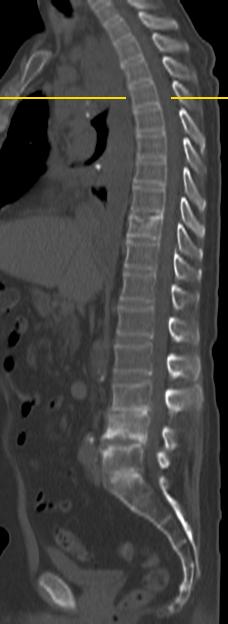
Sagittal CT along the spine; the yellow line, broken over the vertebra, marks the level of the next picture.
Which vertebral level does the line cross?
The line runs through the body of T5.
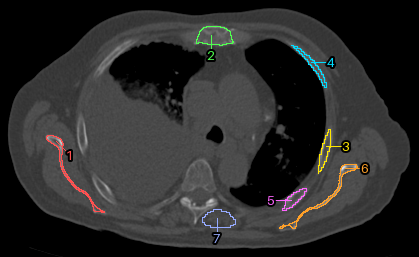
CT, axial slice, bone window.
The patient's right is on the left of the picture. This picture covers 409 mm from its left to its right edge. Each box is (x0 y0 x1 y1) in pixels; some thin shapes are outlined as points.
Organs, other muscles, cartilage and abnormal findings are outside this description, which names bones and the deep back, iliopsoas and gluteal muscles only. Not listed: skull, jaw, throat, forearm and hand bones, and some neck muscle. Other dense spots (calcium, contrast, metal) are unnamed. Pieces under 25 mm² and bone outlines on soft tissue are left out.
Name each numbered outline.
1: right scapula
2: sternum
3: left rib 4
4: left rib 3
5: left rib 5
6: left scapula
7: left paraspinal muscles
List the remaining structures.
T5: (182 159 214 192) and (180 199 216 222)
Part of T6: (206 199 214 203)
Right rib 3: (94 42 130 76)
Right rib 4: (77 115 87 154)
Right rib 5: (93 175 115 204)
Right rib 6: (154 192 180 213)
Right paraspinal muscles: (162 206 192 225)